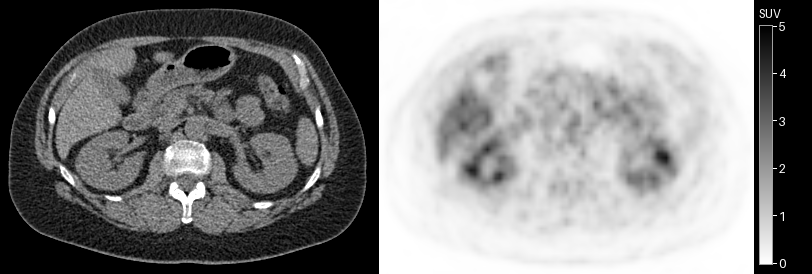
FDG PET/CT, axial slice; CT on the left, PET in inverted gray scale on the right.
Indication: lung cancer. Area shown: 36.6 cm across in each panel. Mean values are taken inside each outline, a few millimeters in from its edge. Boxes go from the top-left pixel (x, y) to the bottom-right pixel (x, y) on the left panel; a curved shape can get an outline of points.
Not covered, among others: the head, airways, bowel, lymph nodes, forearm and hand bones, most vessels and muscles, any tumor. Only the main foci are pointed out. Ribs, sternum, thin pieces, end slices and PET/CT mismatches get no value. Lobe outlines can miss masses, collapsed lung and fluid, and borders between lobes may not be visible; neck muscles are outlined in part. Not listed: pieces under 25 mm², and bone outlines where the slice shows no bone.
Abdomen.
[{"structure": "gallbladder", "location": "(93, 67) to (127, 103)", "uptake": "SUVmean 1.2"}, {"structure": "left kidney", "location": "(233, 133) to (297, 193)", "uptake": "SUVmean 2.4"}, {"structure": "right kidney", "location": "(75, 130) to (141, 189)", "uptake": "SUVmean 2.6"}, {"structure": "liver", "location": "(56, 47) to (135, 159) and (155, 52) to (172, 62)", "uptake": "SUVmean 2.3"}, {"structure": "pancreas", "location": "(148, 86) to (215, 123)", "uptake": "SUVmean 1.4"}, {"structure": "spleen", "location": "(296, 118) to (317, 165)"}, {"structure": "stomach", "location": "(148, 44) to (235, 94)", "uptake": "SUVmean 0.8"}, {"structure": "aorta", "location": "(184, 117) to (204, 139)", "uptake": "SUVmean 2.1"}, {"structure": "inferior vena cava", "location": "(159, 121) to (175, 131)"}, {"structure": "left deep back muscles", "location": "(195, 194) to (255, 231)", "uptake": "SUVmean 0.7"}, {"structure": "right deep back muscles", "location": "(108, 197) to (180, 229)", "uptake": "SUVmean 0.6"}, {"structure": "left psoas", "location": "(213, 153) to (224, 182)"}, {"structure": "right psoas", "location": "(147, 153) to (160, 185)", "uptake": "SUVmean 0.9"}, {"structure": "vertebrae (parts of two levels)", "location": "(165, 140) to (209, 172) and (170, 183) to (177, 193) and (196, 183) to (204, 196) and (173, 189) to (200, 222)", "uptake": "SUVmean 1.3"}, {"structure": "right ribs", "location": "(50, 107) to (54, 122) and (61, 164) to (72, 183) and (105, 195) to (120, 200)"}, {"structure": "left ribs", "location": "(316, 107) to (321, 123) and (305, 167) to (320, 188) and (255, 203) to (272, 206)"}]
Increased uptake in or close to the left kidney lies at (279, 153) to (288, 161); peak SUV 4.6 in this picture. Increased uptake in or close to the right kidney lies at (90, 168) to (96, 173); peak SUV 4.4 in this picture.